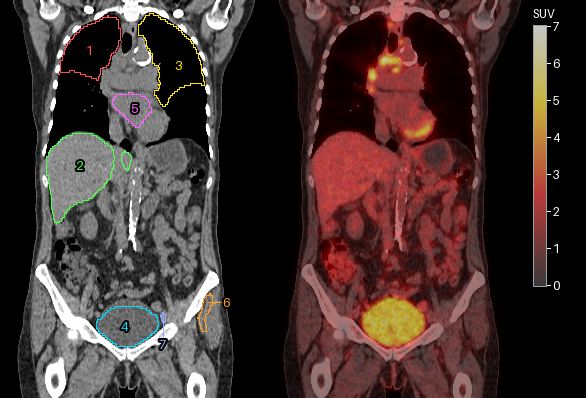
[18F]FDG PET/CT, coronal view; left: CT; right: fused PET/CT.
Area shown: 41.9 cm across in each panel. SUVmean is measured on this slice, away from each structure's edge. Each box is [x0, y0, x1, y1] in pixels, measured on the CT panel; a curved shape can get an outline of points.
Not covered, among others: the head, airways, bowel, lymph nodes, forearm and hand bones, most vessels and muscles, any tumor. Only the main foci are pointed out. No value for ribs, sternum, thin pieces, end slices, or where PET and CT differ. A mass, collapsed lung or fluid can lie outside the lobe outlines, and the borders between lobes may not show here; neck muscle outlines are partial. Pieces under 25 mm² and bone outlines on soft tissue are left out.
The plane lies in the middle of the trunk.
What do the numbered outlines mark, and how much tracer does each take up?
1: right upper lobe, SUVmean 0.4
2: liver, SUVmean 2.3
3: left upper lobe, SUVmean 0.3
4: urinary bladder, peak SUV 5.8 in this picture
5: left atrium, SUVmean 1.8
6: left gluteus minimus, SUVmean 0.7
7: left external iliac or femoral vein
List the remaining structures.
Right kidney: [80, 212, 97, 237]
Left lower lobe: [161, 84, 208, 155]; SUVmean 0.3
Right lower lobe: [46, 86, 107, 153] and [123, 141, 129, 149]; SUVmean 0.4
Right middle lobe: [58, 71, 106, 102]; SUVmean 0.4
Pancreas: [154, 173, 172, 183]; SUVmean 1.5
Stomach: [145, 141, 187, 174]; SUVmean 1.0
Myocardium: outline 154,109 159,109 167,115 167,130 158,140 142,140 136,130 143,133 154,133 161,127 162,120 159,115 152,112; SUVmean 3.1
Right atrium: [109, 113, 122, 129]; SUVmean 1.4
Left ventricle: [138, 113, 161, 132]; SUVmean 2.2
Aorta: [128, 163, 141, 236] and [132, 51, 148, 63]; SUVmean 1.8
Left common iliac artery: [132, 237, 139, 251]
Left external iliac artery: [163, 310, 167, 314]
Right iliac artery: [115, 244, 122, 260]
Right common iliac artery: [124, 237, 129, 243]
Right external iliac vein: [86, 308, 92, 318]
Inferior vena cava: [108, 124, 126, 202] and [116, 208, 125, 239]; SUVmean 1.7
Pulmonary artery: [110, 68, 153, 89]; SUVmean 1.7
Left gluteus medius: [208, 302, 218, 329]; SUVmean 0.8
Right gluteus medius: [30, 293, 42, 339]; SUVmean 0.7
Right gluteus minimus: [41, 285, 53, 333]; SUVmean 0.7
Left iliopsoas: outline 201,282 198,296 184,312 184,316 181,319 184,335 193,340 192,358 187,369 183,371 180,367 180,351 176,343 177,325 168,320 168,300 174,302 179,298 186,297; SUVmean 0.8
Right iliopsoas: outline 53,278 76,298 82,297 86,287 90,285 84,304 83,316 74,316 60,296 and [62, 344, 73, 367]; SUVmean 0.8
Left acetabulum and pubic bone: outline 168,323 175,327 168,339 162,343 150,344 134,358 127,358 127,349 129,347 134,347 149,340; SUVmean 1.2
Left ilium: outline 210,270 214,272 217,282 205,293 198,311 192,314 189,320 185,320 186,312 199,296; SUVmean 0.8
Right hip bone: outline 39,265 45,265 47,268 50,281 70,313 74,317 81,317 88,321 90,326 110,344 119,349 125,349 125,358 119,359 104,344 93,343 83,339 76,329 70,328 62,322 46,285 39,281 35,275 35,270; SUVmean 1.1
Left clavicle: [174, 9, 182, 18]
Right clavicle: [85, 6, 92, 14]
Left femur: [187, 372, 204, 397]; SUVmean 0.8
Right femur: [45, 359, 64, 397] and [67, 329, 78, 339]; SUVmean 0.7
Left humerus: [206, 0, 231, 29]; SUVmean 0.5
Right humerus: [40, 0, 59, 20]; SUVmean 0.7
Vertebrae (parts of two levels): [121, 0, 148, 5] and [122, 6, 140, 20]; SUVmean 1.9
Right ribs: [115, 6, 120, 12] and [93, 9, 107, 20] and [73, 26, 79, 33] and [63, 38, 69, 44] and [57, 51, 61, 57] and [55, 66, 59, 72] and [53, 81, 56, 89] and [50, 99, 54, 110] and [48, 120, 52, 132] and [43, 145, 45, 155] and [43, 176, 47, 187]
Left ribs: outline 146,6 147,8 153,8 157,9 158,11 164,11 167,15 167,18 160,16 157,12 154,12 153,10 146,10 145,12 141,12 141,9 145,8 and [178, 26, 185, 33] and [191, 38, 196, 44] and [199, 53, 204, 59] and [202, 68, 206, 76] and [205, 86, 209, 95] and [205, 105, 209, 115] and [206, 126, 209, 136] and [209, 146, 212, 157] and [207, 178, 210, 187]
Increased uptake in or close to the urinary bladder lies at [96, 298, 157, 344]; peak SUV 5.7 in this picture.
There is a focus of increased uptake in the chest, near the midline, next to the aorta and the right upper lobe (peak SUV 6.6 in this picture), at [113, 53, 133, 72]. Focal uptake in the chest, right of the midline, next to the right upper lobe, at [102, 68, 110, 80]: peak SUV 6.0 in this picture. There is a focus of increased uptake in the chest, right of the midline, next to the right middle lobe (peak SUV 4.0 in this picture), at [102, 86, 106, 91]. There is a focus of increased uptake in the chest, near the midline (peak SUV 3.9 in this picture), at [133, 39, 136, 44]. There is a focus of increased uptake in the lower neck or upper chest, near the midline, next to the right upper lobe (peak SUV 3.5 in this picture), at [122, 23, 125, 25].